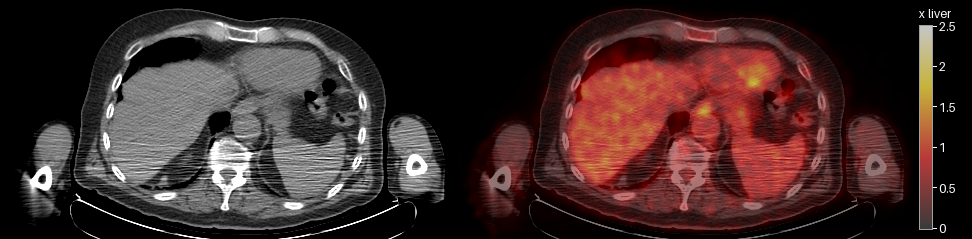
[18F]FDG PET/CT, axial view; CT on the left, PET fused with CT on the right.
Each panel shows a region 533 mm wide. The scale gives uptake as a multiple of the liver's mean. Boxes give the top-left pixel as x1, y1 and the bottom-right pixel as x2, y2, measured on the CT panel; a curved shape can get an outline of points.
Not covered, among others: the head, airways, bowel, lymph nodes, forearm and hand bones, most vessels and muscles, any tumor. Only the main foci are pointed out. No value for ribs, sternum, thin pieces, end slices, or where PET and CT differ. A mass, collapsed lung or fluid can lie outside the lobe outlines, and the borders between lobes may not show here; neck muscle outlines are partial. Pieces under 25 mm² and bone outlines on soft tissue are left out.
Level of the lung bases and upper abdomen.
Structures:
Right kidney: x1=183 y1=156 x2=190 y2=161
Liver: x1=110 y1=61 x2=236 y2=180; here 1.0 times the whole liver's mean
Right lower lobe: x1=211 y1=112 x2=229 y2=132
Right middle lobe: x1=124 y1=38 x2=199 y2=79; mean uptake 0.4 times the liver's
Spleen: x1=273 y1=133 x2=345 y2=197; mean uptake 0.8 times the liver's
Stomach: x1=269 y1=106 x2=290 y2=130
Myocardium: x1=283 y1=52 x2=319 y2=93
Left ventricle: x1=298 y1=61 x2=311 y2=75
Right ventricle: x1=238 y1=47 x2=300 y2=85; mean uptake 0.7 times the liver's
Aorta: x1=233 y1=113 x2=260 y2=139; mean uptake 0.8 times the liver's
Inferior vena cava: x1=210 y1=95 x2=231 y2=110; mean uptake 0.8 times the liver's
Left deep back muscles: x1=230 y1=191 x2=275 y2=214; mean uptake 0.4 times the liver's
Right deep back muscles: x1=180 y1=185 x2=220 y2=210; mean uptake 0.4 times the liver's
Left humerus: x1=406 y1=154 x2=426 y2=175; mean uptake 0.2 times the liver's
Right humerus: x1=31 y1=166 x2=51 y2=189; mean uptake 0.2 times the liver's
Sternum: x1=226 y1=26 x2=259 y2=42
Vertebrae (parts of two levels): x1=212 y1=140 x2=248 y2=179 and x1=230 y1=162 x2=246 y2=181 and outline 214,179 226,186 232,185 232,182 242,183 230,191 226,202 227,209 221,208 224,201 224,193 214,183
Right ribs: x1=125 y1=44 x2=139 y2=59 and x1=112 y1=75 x2=121 y2=90 and x1=107 y1=104 x2=112 y2=118 and x1=104 y1=133 x2=108 y2=148 and x1=112 y1=166 x2=124 y2=180 and x1=154 y1=193 x2=174 y2=199
Left ribs: x1=339 y1=63 x2=351 y2=79 and x1=359 y1=93 x2=365 y2=109 and x1=358 y1=128 x2=365 y2=143 and x1=352 y1=157 x2=361 y2=168 and x1=328 y1=184 x2=342 y2=197 and x1=284 y1=203 x2=303 y2=208